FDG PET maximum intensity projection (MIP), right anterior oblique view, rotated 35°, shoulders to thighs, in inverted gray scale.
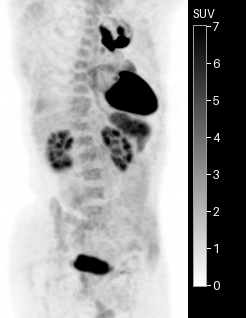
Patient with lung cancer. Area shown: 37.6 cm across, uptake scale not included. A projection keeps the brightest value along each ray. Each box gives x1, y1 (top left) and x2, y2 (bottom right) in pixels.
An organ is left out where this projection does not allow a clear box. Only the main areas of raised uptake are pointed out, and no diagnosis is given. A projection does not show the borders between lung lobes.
Visible uptake, head to foot:
Heart: x1=82 y1=59 x2=160 y2=119; peak above SUV 7, the top of the scale
Stomach: x1=102 y1=108 x2=153 y2=167; peak above SUV 7, the top of the scale
Left kidney: x1=96 y1=124 x2=139 y2=179; peak above SUV 7, the top of the scale
Right kidney: x1=42 y1=125 x2=81 y2=179; peak above SUV 7, the top of the scale
Urinary bladder: x1=70 y1=253 x2=120 y2=281; peak above SUV 7, the top of the scale
An area of increased uptake lies in the chest, left of the midline, covering x1=97 y1=17 x2=131 y2=54; peak above SUV 7, the top of the scale. A focus of increased uptake lies in the lower neck, near the midline, at x1=93 y1=0 x2=110 y2=7; peak SUV 3.2 in this picture.